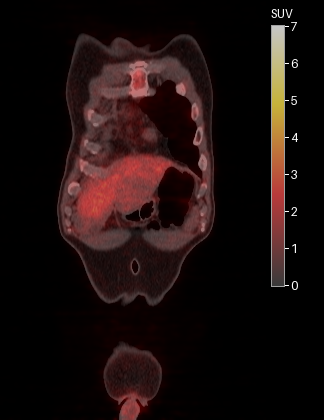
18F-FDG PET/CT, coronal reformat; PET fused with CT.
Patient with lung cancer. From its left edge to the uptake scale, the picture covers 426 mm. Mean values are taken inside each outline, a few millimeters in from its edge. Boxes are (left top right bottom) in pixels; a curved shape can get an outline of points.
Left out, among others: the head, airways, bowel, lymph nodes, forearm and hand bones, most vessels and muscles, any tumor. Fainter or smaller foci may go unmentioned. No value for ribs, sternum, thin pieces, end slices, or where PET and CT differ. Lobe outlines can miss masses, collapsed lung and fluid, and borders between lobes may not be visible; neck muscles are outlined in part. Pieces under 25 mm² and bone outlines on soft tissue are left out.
The plane lies in the front part of the trunk.
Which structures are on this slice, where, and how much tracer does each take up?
Structures:
Gallbladder: (90 225 98 231)
Liver: (73 156 171 231); mean SUV 2.0
Lower lobe of the left lung: (182 146 199 173)
Upper lobe of the left lung: (141 81 197 158); mean SUV 0.3
Stomach with its contents: (121 197 155 222); mean SUV 0.3
Heart muscle: (148 126 157 138)
Right ventricle: (142 129 148 136)
Sternum: (129 62 148 96)
Right ribs: (88 111 92 119) and (79 159 86 170) and (68 182 78 194)
Left ribs: (176 82 184 95) and (192 105 197 117) and (194 127 202 143) and (198 154 205 168) and (201 184 206 186)